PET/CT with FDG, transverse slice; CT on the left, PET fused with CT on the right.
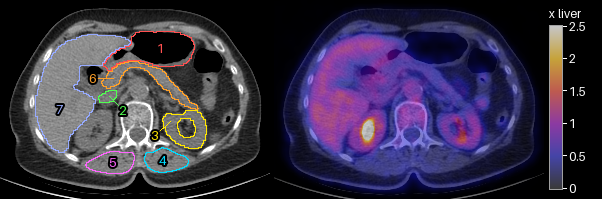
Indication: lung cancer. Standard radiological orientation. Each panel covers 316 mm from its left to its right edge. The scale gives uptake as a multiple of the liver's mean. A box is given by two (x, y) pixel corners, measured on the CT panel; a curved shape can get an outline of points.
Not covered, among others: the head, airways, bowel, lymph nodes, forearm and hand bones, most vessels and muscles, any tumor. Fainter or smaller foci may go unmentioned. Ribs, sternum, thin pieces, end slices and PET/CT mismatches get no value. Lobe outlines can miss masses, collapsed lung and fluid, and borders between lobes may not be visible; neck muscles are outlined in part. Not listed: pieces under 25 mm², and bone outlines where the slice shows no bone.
Abdominal level.
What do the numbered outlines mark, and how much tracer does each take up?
1: stomach, mean uptake 0.3 times the liver's
2: inferior vena cava
3: left kidney, mean uptake 0.9 times the liver's
4: left deep back muscles, mean uptake 0.3 times the liver's
5: right deep back muscles, mean uptake 0.4 times the liver's
6: pancreas, mean uptake 0.7 times the liver's
7: liver, mean uptake on this slice 1.0 times the whole liver's mean
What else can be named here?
Left adrenal gland: (158, 91)-(170, 99)
Right kidney: (75, 109)-(111, 150); mean uptake 1.3 times the liver's
Spleen: (211, 134)-(219, 140)
Aorta: (128, 80)-(148, 99); mean uptake 0.8 times the liver's
Vertebra: (106, 101)-(168, 149); mean uptake 0.9 times the liver's
Right ribs: (43, 52)-(49, 61) and (34, 74)-(38, 83) and (30, 96)-(33, 107) and (36, 129)-(42, 140) and (65, 154)-(77, 160)
Left ribs: (215, 40)-(223, 51) and (231, 66)-(236, 73) and (239, 84)-(242, 92) and (234, 115)-(240, 128) and (202, 145)-(214, 153)
On PET there is increased uptake at (88, 120)-(100, 140), in or next to the right kidney (peak above 2.5 times the liver's mean, the top of the scale).